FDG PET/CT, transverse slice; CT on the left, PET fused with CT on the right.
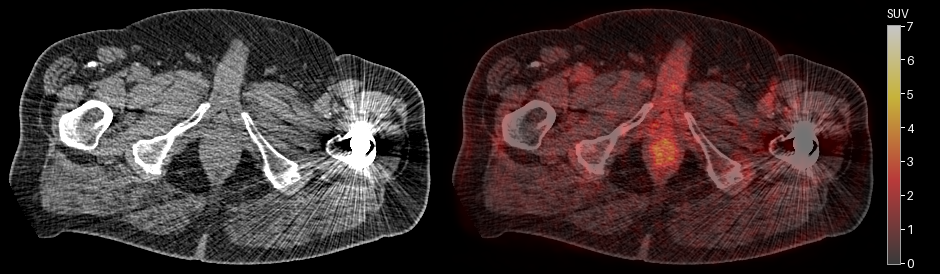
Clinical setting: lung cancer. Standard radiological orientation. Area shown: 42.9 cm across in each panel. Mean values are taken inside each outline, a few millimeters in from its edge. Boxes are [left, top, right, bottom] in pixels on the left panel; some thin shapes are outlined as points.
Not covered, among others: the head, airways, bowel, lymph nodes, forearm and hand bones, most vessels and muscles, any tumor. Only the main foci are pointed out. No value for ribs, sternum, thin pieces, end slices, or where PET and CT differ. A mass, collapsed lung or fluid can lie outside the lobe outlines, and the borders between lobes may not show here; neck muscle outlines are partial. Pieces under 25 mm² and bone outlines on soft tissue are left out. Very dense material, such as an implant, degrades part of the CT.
Pelvis.
[{"structure": "left gluteus maximus", "location": "[229, 188, 373, 246]", "uptake": "SUVmean 0.7"}, {"structure": "right gluteus maximus", "location": "[46, 156, 196, 232]", "uptake": "SUVmean 0.7"}, {"structure": "right iliopsoas", "location": "[98, 76, 124, 103]", "uptake": "SUVmean 1.1"}, {"structure": "left inferior pubic (ischiopubic) ramus and ischium", "location": "outline 242,113 248,114 253,126 277,153 296,164 298,180 285,187 275,187 271,183", "uptake": "SUVmean 1.0"}, {"structure": "right inferior pubic (ischiopubic) ramus and ischium", "location": "outline 202,104 208,104 208,107 201,118 174,137 162,159 161,173 148,175 135,163 132,145 164,136 187,121", "uptake": "SUVmean 1.0"}, {"structure": "left femur", "location": "[328, 125, 375, 170]", "uptake": "SUVmean 0.3"}, {"structure": "right femur", "location": "[58, 100, 112, 150]", "uptake": "SUVmean 0.5"}]